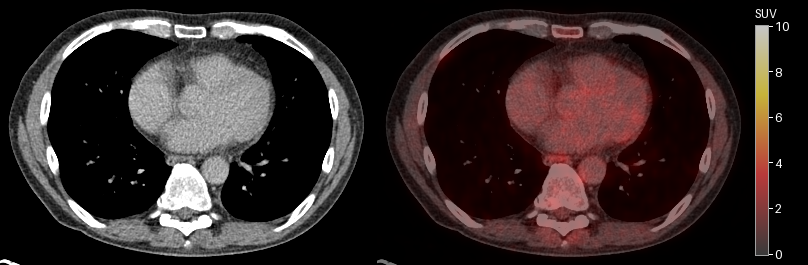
18F-FDG PET/CT, transverse slice; CT on the left, PET fused with CT on the right.
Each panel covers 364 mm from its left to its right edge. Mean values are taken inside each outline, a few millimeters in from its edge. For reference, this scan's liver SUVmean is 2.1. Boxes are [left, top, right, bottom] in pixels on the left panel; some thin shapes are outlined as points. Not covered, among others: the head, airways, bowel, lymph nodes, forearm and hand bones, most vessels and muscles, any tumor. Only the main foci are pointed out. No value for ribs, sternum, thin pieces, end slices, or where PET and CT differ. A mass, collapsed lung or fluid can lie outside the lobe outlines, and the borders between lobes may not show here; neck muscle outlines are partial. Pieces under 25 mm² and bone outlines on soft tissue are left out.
Thoracic level.
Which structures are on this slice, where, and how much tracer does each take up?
Anatomy and uptake:
Left lower lobe: [221, 106, 331, 221]; SUVmean 0.6, well below the liver
Right lower lobe: [48, 105, 170, 218]; SUVmean 0.5, well below the liver
Right middle lobe: [51, 29, 174, 121]; SUVmean 0.4, well below the liver
Left upper lobe: [238, 35, 329, 127]; SUVmean 0.4, well below the liver
Myocardium: outline 244,71 258,72 272,83 274,107 269,122 257,138 235,142 231,141 231,135 249,128 259,116 261,89 254,82 245,82 220,98 204,93 202,89 228,75; SUVmean 2.1, similar to the liver
Left atrium: [165, 114, 230, 151]; SUVmean 1.8, similar to the liver
Right atrium: [127, 65, 175, 133]; SUVmean 1.6, below the liver
Left ventricle: [196, 83, 261, 134]; SUVmean 1.8, similar to the liver
Right ventricle: [167, 52, 249, 88]; SUVmean 1.4, below the liver
Aorta: [202, 155, 229, 184] and [179, 92, 192, 113]; SUVmean 1.7, below the liver
Left deep back muscles: [193, 228, 252, 247]; SUVmean 1.2
Right deep back muscles: [127, 225, 181, 245]; SUVmean 1.3
Sternum: [174, 25, 206, 37]
Vertebra: [162, 165, 209, 210] and [160, 215, 210, 235]; SUVmean 1.8
Right ribs: outline 105,26 109,30 94,34 74,48 66,55 66,58 62,59 65,49 74,40 77,40 91,29 104,28 and [41, 94, 49, 124] and [47, 148, 58, 173] and [153, 200, 163, 215] and [70, 202, 104, 227]
Left ribs: outline 261,28 280,29 300,43 312,55 312,59 286,42 265,34 and [328, 91, 337, 119] and [322, 149, 332, 173] and [275, 195, 312, 230]